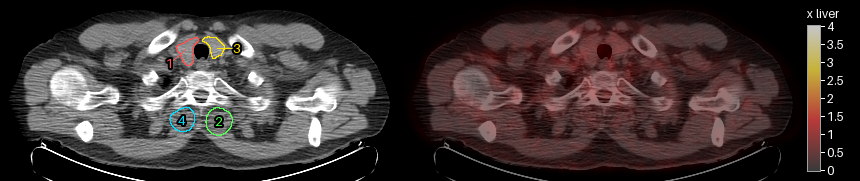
[18F]FDG PET/CT, transverse slice; CT on the left, PET fused with CT on the right.
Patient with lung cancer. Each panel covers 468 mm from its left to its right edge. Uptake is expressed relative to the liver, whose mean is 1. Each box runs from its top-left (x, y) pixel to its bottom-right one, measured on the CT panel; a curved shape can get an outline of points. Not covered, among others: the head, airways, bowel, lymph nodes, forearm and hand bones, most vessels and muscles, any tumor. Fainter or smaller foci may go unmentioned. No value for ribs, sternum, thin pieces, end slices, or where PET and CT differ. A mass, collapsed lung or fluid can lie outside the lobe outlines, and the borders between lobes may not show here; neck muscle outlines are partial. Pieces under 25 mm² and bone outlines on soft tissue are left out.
The slice passes through the thoracic inlet.
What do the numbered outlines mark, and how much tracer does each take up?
1: right lobe of the thyroid, about 0.6 x liver
2: left paraspinal muscles, about 0.4 x liver
3: left lobe of the thyroid, about 0.7 x liver
4: right paraspinal muscles, about 0.4 x liver
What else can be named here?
Left clavicle: (231, 36) to (253, 57); about 0.4 x liver
Right clavicle: (148, 31) to (174, 54); about 0.5 x liver
Left humerus: (322, 83) to (339, 97)
Right humerus: (50, 68) to (87, 106); about 0.2 x liver
Left scapula: outline (321, 87) (336, 98) (336, 104) (331, 110) (321, 110) (315, 114) (321, 136) (319, 143) (314, 145) (308, 139) (310, 116) (304, 111) (291, 109) (286, 102) (294, 95) (310, 97); about 0.4 x liver
Right scapula: (74, 86) to (118, 110) and (75, 120) to (92, 140); about 0.4 x liver
Vertebrae (parts of two levels): (187, 71) to (213, 82) and (172, 83) to (228, 108)
Right ribs: (143, 72) to (157, 85) and outline (182, 80) (186, 83) (186, 87) (176, 95) (171, 95) (158, 109) (148, 110) (144, 106) (149, 98) (162, 96) (175, 88)
Left ribs: (248, 73) to (262, 85) and outline (218, 78) (246, 98) (267, 100) (266, 106) (256, 110) (241, 97) (216, 88) (215, 81)